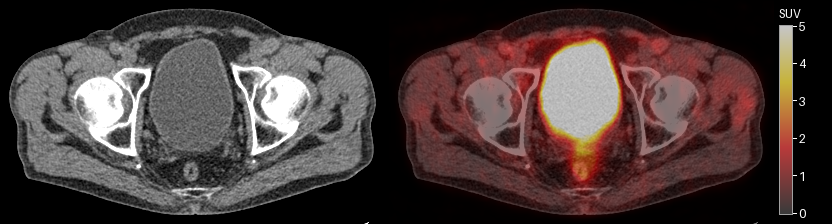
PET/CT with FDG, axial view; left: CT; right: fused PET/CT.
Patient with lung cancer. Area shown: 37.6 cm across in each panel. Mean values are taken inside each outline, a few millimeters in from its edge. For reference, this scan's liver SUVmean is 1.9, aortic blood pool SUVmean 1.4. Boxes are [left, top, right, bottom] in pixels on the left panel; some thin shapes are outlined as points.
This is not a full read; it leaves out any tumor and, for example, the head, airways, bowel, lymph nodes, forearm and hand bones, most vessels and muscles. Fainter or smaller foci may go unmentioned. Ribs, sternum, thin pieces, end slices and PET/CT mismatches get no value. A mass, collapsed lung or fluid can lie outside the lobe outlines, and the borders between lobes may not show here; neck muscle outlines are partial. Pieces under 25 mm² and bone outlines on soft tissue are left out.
Pelvis.
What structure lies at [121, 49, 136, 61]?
Right external iliac or femoral vein.
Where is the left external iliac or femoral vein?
At [249, 47, 262, 61].
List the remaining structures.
Left gluteus maximus: outline 346,139 356,142 357,157 345,168 300,175 251,197 218,200 223,190 272,164; SUVmean about 0.5
Right femoral artery: [109, 42, 122, 54]
Right gluteus minimus: outline 58,85 63,108 83,135 63,128 52,118 49,99; SUVmean about 0.7
Left femur: [261, 74, 309, 123]; SUVmean about 0.3
Coccyx or lowest sacrum: [178, 189, 211, 197]
Left gluteus medius: [322, 84, 362, 141]; SUVmean about 0.9
Right gluteus maximus: outline 35,141 63,147 106,166 124,170 165,190 170,198 167,203 155,203 88,178 44,171 31,158; SUVmean about 0.5
Left iliopsoas: [266, 45, 311, 71]; SUVmean about 0.9
Right femur: [74, 76, 123, 127]; SUVmean about 0.3
Left gluteus minimus: [306, 78, 336, 132]; SUVmean about 0.8
Right iliopsoas: [72, 47, 113, 71]; SUVmean about 0.9
Right gluteus medius: [15, 76, 54, 138]; SUVmean about 0.7
Left ilium, acetabulum and superior pubic ramus: [231, 64, 297, 154]; SUVmean about 0.6
Left external iliac or femoral artery: [261, 38, 277, 54]
Urinary bladder: [149, 39, 232, 141]; peak over SUV 5, where the scale ends
Right ilium, acetabulum and superior pubic ramus: [89, 67, 151, 155]; SUVmean about 0.7